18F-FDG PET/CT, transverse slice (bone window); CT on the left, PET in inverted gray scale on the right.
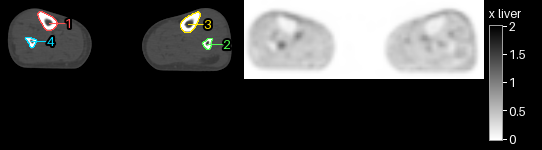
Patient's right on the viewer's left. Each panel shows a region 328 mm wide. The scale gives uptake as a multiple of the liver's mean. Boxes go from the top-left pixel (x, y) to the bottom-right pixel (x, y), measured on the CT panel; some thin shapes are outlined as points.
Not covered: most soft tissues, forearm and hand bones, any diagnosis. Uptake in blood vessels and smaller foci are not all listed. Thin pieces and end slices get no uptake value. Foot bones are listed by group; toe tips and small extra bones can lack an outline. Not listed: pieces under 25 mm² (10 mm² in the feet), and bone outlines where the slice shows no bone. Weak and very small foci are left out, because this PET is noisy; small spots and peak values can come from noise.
The slice passes through the lower legs.
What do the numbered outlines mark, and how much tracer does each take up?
1: right tibia, about 0.4 x liver
2: left fibula
3: left tibia, about 0.2 x liver
4: right fibula